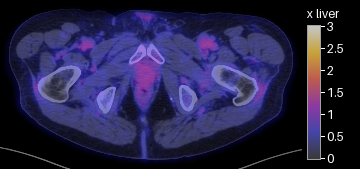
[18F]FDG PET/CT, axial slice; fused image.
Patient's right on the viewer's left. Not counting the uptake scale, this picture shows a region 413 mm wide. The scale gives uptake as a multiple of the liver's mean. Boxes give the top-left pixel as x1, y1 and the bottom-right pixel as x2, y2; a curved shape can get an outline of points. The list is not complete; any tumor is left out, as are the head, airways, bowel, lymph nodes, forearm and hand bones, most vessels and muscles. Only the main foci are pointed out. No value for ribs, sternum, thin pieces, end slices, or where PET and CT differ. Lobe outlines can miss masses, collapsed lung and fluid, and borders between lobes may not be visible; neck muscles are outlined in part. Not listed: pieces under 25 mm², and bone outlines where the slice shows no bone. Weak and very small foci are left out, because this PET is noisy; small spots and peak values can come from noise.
Pelvis.
Left gluteus maximus x1=158 y1=105 x2=257 y2=147: mean uptake 0.3 times the liver's. Right gluteus maximus, x1=43 y1=102 x2=133 y2=142, mean uptake 0.3 times the liver's. The left iliopsoas is at x1=218 y1=48 x2=235 y2=62, mean uptake 0.4 times the liver's. The right iliopsoas is at x1=65 y1=54 x2=81 y2=63, mean uptake 0.4 times the liver's. Left ischium x1=180 y1=84 x2=196 y2=111: mean uptake 0.6 times the liver's. Left pubic body x1=147 y1=43 x2=163 y2=63: mean uptake 0.8 times the liver's. Right ischium x1=96 y1=86 x2=114 y2=113: mean uptake 0.6 times the liver's. Right pubic bone, x1=129 y1=44 x2=145 y2=63, mean uptake 0.8 times the liver's. Left femur, x1=211 y1=64 x2=258 y2=105, mean uptake 0.3 times the liver's. Right femur, x1=38 y1=65 x2=80 y2=102, mean uptake 0.2 times the liver's.